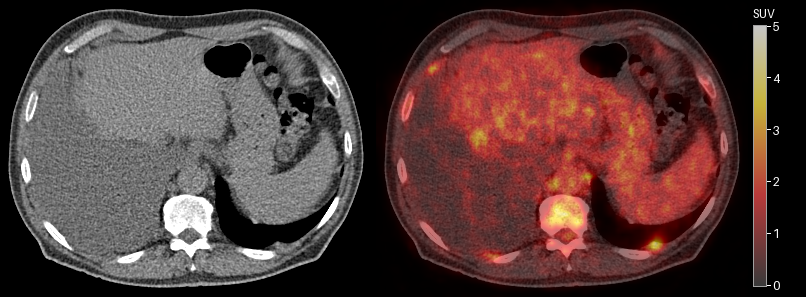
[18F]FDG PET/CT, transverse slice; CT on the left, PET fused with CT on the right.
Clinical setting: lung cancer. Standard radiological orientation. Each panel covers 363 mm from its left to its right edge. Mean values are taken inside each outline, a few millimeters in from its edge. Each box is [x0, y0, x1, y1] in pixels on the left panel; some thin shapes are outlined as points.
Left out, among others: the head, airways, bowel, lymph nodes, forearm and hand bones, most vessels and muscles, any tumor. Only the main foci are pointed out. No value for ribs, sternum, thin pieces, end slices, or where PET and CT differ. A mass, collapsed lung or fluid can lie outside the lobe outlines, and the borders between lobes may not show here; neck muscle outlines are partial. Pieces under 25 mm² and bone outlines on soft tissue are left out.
Level of the lung bases and upper abdomen.
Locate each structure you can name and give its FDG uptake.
Outlined structures:
Liver: [74, 37, 225, 152] and [129, 142, 135, 146]; SUVmean 1.7
Left lower lobe: outline 219,178 227,187 228,200 236,212 231,217 235,221 243,220 256,226 285,226 312,217 328,207 302,238 272,238 272,243 264,247 246,247 232,240 220,225 216,203 216,181; SUVmean 0.4, well below the liver
Spleen: [232, 129, 338, 223]; SUVmean 1.7, similar to the liver
Stomach: [202, 41, 279, 182]; SUVmean 1.4, below the liver
Aorta: [177, 166, 207, 193]; SUVmean 2.1, above the liver
Left deep back muscles: [197, 249, 253, 273]; SUVmean 0.6
Right deep back muscles: [132, 251, 187, 274]; SUVmean 0.7
Vertebra: [163, 195, 211, 233] and [171, 240, 208, 256]; SUVmean 2.8
Right ribs: [26, 92, 38, 119] and [22, 157, 30, 180] and [43, 221, 70, 248] and [117, 252, 141, 262]
Left ribs: [323, 77, 339, 96] and [345, 131, 350, 153] and [319, 197, 338, 227] and [243, 249, 275, 259]
There is a focus of increased uptake in the chest, left of the midline, next to the left lower lobe (peak SUV 4.1 in this picture), at [272, 239, 285, 249].